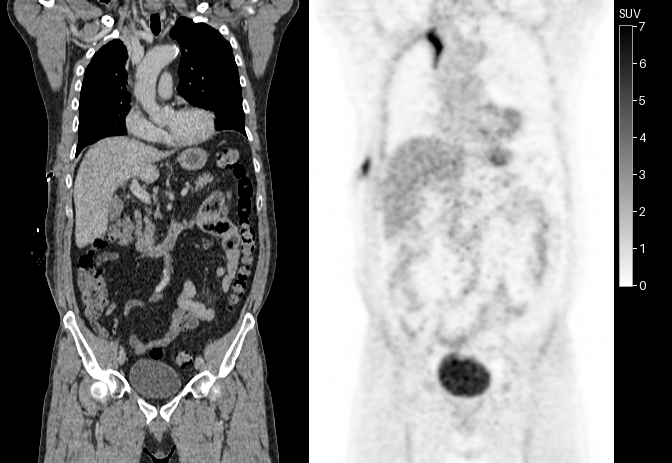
FDG PET/CT, coronal view; left: CT; right: PET, darker meaning more uptake.
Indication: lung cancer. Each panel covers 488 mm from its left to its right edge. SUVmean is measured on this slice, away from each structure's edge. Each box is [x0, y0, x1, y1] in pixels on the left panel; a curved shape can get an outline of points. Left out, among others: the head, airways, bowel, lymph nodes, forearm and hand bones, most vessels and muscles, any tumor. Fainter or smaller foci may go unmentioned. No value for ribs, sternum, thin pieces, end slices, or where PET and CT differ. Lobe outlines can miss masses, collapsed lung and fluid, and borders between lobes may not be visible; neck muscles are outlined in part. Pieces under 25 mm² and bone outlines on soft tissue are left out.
The plane lies in the middle of the trunk.
[{"structure": "urinary bladder", "location": "[129, 358, 180, 396]", "uptake": "peak above SUV 7, the top of the scale"}, {"structure": "gallbladder", "location": "[108, 197, 122, 218]", "uptake": "SUVmean 1.1"}, {"structure": "liver", "location": "[73, 137, 172, 246]", "uptake": "SUVmean 2.3"}, {"structure": "left lower lobe", "location": "[236, 127, 245, 136]"}, {"structure": "right middle lobe", "location": "[75, 105, 129, 155]", "uptake": "SUVmean 0.5"}, {"structure": "left upper lobe", "location": "[169, 17, 244, 130]", "uptake": "SUVmean 0.4"}, {"structure": "right upper lobe", "location": "[79, 39, 129, 115]", "uptake": "SUVmean 0.4"}, {"structure": "pancreas", "location": "[192, 174, 212, 190] and [143, 217, 153, 241]", "uptake": "SUVmean 1.6"}, {"structure": "stomach", "location": "[177, 148, 207, 170]", "uptake": "SUVmean 2.8; within 1 cm of its outline or inside it: peak SUV 4.4 in this picture"}, {"structure": "left thyroid lobe", "location": "[160, 11, 164, 18]"}, {"structure": "myocardium", "location": "outline 188,105 201,107 211,112 214,128 207,140 193,143 192,145 182,145 168,140 167,129 179,139 197,139 207,128 206,118 199,111 178,111", "uptake": "SUVmean 1.9"}, {"structure": "right atrium", "location": "[125, 109, 164, 141]", "uptake": "SUVmean 1.5"}, {"structure": "left ventricle", "location": "[165, 112, 206, 138]", "uptake": "SUVmean 1.9"}, {"structure": "aorta", "location": "[134, 45, 177, 123] and [163, 253, 170, 282]", "uptake": "SUVmean 1.6"}, {"structure": "left iliac artery", "location": "[198, 356, 202, 361]"}, {"structure": "right common iliac artery", "location": "[154, 283, 164, 291]"}, {"structure": "right iliac artery", "location": "[120, 347, 122, 353]"}, {"structure": "left iliac vein", "location": "[193, 358, 200, 368]"}, {"structure": "right iliac vein", "location": "[118, 352, 125, 365]"}, {"structure": "portal and splenic vein", "location": "[129, 178, 148, 201] and [181, 186, 188, 194]", "uptake": "SUVmean 1.8"}, {"structure": "pulmonary artery", "location": "[156, 73, 171, 98]", "uptake": "SUVmean 1.7"}, {"structure": "left gluteus medius", "location": "[250, 352, 256, 368]"}, {"structure": "right gluteus medius", "location": "[57, 345, 66, 368]"}, {"structure": "left gluteus minimus", "location": "[237, 336, 252, 376]", "uptake": "SUVmean 1.0"}, {"structure": "right gluteus minimus", "location": "[66, 332, 78, 372]", "uptake": "SUVmean 0.9"}, {"structure": "left iliopsoas", "location": "[202, 319, 241, 368] and [219, 392, 235, 415]", "uptake": "SUVmean 0.9"}, {"structure": "right iliopsoas", "location": "[79, 322, 116, 368] and [81, 397, 98, 415]", "uptake": "SUVmean 1.0"}, {"structure": "left hip bone", "location": "outline 206,369 207,371 209,371 209,372 211,373 213,377 213,380 211,382 211,383 209,384 209,387 207,390 207,393 206,393 205,395 202,395 201,396 193,396 193,394 192,393 190,393 190,392 188,391 187,393 185,393 184,395 181,395 179,396 178,397 178,402 175,408 173,409 171,413 170,413 168,416 168,421 165,421 165,420 163,419 160,413 160,411 163,405 166,405 167,403 169,403 170,401 171,401 172,399 174,399 175,397 180,396 186,384 187,384 188,382 189,382 191,380 191,379 192,379 193,377 195,376 195,375 197,375 198,373 200,373 201,371 205,371", "uptake": "SUVmean 1.1"}, {"structure": "left ilium", "location": "outline 245,313 252,315 253,325 242,337 239,351 227,374 218,376 224,354 238,335", "uptake": "SUVmean 1.5"}, {"structure": "right hip bone around the acetabulum", "location": "outline 67,311 72,311 74,321 98,366 102,369 117,371 127,382 129,391 120,396 112,396 108,387 106,389 106,386 98,378 93,378 87,372 77,350 73,334 64,325 63,317", "uptake": "SUVmean 1.2"}, {"structure": "right pubic bone", "location": "[138, 399, 156, 423]", "uptake": "SUVmean 1.5"}, {"structure": "left clavicle", "location": "[197, 4, 206, 12]"}, {"structure": "right clavicle", "location": "[102, 15, 112, 27]", "uptake": "SUVmean 0.7"}, {"structure": "left femur", "location": "[211, 386, 219, 395]"}, {"structure": "right femur", "location": "[90, 381, 107, 398]", "uptake": "SUVmean 0.6"}, {"structure": "left humerus", "location": "[248, 7, 252, 12]"}, {"structure": "right humerus", "location": "[38, 0, 53, 6]"}, {"structure": "right ribs", "location": "[104, 30, 117, 40] and [85, 49, 93, 57] and [76, 66, 82, 74] and [75, 81, 80, 89] and [71, 97, 77, 110] and [73, 116, 77, 130] and [71, 144, 75, 158] and [66, 174, 70, 186] and [66, 206, 70, 213]"}, {"structure": "left ribs", "location": "[193, 17, 206, 21] and [220, 26, 227, 33] and [230, 37, 236, 48] and [235, 54, 241, 65] and [240, 77, 244, 85] and [242, 99, 248, 111] and [245, 127, 251, 140] and [254, 159, 258, 171] and [257, 195, 261, 207]"}]
An area of increased uptake lies in the chest, right of the midline, next to the right upper lobe, covering [117, 26, 134, 66]; peak above SUV 7, the top of the scale. There is a focus of increased uptake in the lower chest or upper abdomen, right of the midline (peak SUV 6.1 in this picture), at [53, 159, 59, 173].